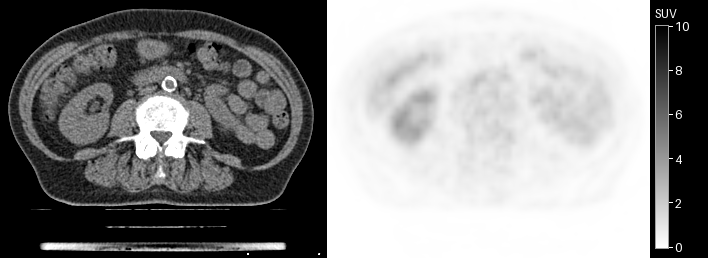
PET/CT with FDG, axial view; left: CT; right: PET, darker meaning more uptake.
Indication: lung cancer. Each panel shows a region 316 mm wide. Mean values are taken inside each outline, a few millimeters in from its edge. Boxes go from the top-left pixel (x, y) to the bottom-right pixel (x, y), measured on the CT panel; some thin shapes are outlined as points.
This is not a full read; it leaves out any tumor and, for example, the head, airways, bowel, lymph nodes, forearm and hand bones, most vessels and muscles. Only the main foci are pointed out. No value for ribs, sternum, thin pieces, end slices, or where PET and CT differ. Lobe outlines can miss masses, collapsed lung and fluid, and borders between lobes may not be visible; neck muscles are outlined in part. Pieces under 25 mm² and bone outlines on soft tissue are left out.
The slice passes through the abdomen.
On this slice:
- Right kidney: (59, 83) to (112, 144); SUVmean about 2.8
- Stomach: (139, 40) to (166, 58); SUVmean about 0.7
- Aorta: (162, 76) to (177, 90)
- Inferior vena cava: (141, 86) to (153, 93)
- Left deep back muscles: (167, 151) to (227, 192); SUVmean about 0.5
- Right deep back muscles: (88, 151) to (153, 190); SUVmean about 0.7
- Left psoas: (190, 103) to (210, 136); SUVmean about 0.7
- Right psoas: (111, 100) to (135, 135); SUVmean about 0.8
- Vertebrae (parts of two levels): (116, 96) to (203, 156) and (144, 145) to (155, 156) and (165, 145) to (177, 156); SUVmean about 1.4